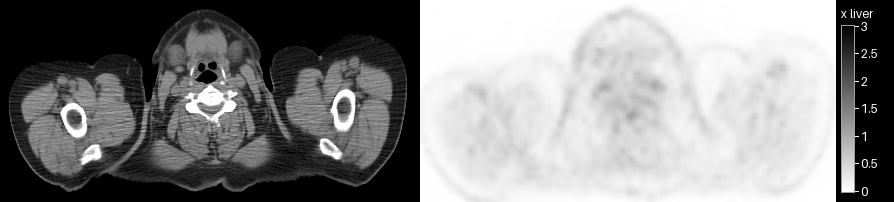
[18F]FDG PET/CT, transverse slice; left: CT; right: PET, darker meaning more uptake.
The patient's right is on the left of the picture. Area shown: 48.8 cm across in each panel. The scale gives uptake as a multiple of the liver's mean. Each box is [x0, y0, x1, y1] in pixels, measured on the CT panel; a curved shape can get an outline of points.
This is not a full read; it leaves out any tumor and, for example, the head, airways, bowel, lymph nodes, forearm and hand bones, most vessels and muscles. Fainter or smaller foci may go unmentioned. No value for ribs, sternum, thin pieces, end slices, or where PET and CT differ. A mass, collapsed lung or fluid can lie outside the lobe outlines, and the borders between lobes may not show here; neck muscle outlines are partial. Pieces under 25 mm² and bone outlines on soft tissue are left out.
The slice passes through the middle of the neck.
The left humerus is at [332, 89, 354, 130], mean uptake 0.4 times the liver's. Right humerus [61, 103, 85, 136]: mean uptake 0.4 times the liver's. The left scapula is at [321, 139, 339, 157]. The right scapula is at [83, 145, 99, 162]. Cervical vertebrae (parts of two levels), [197, 86, 222, 104] and [227, 91, 236, 97] and [186, 93, 193, 98] and [221, 102, 234, 111] and [189, 103, 197, 109] and [186, 104, 200, 111], mean uptake 0.7 times the liver's.